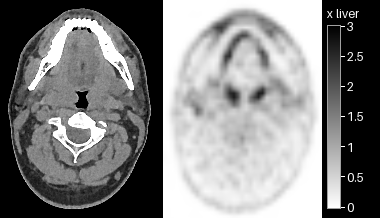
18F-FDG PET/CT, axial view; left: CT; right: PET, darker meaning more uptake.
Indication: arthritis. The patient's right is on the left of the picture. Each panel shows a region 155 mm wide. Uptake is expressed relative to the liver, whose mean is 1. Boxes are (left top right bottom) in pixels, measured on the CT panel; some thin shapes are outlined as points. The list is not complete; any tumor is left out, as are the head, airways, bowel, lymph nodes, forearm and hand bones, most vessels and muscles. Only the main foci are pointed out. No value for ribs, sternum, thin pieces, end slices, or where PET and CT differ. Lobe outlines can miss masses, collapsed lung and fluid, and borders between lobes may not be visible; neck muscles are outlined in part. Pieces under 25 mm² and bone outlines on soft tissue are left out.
Level of the upper cervical spine.
Structures:
- Cervical vertebra: (69 111 93 128) and (49 119 57 122) and outline 101,123 108,125 104,138 78,154 76,162 74,155 52,136 55,131 62,129 71,142 81,145 91,138 92,132 105,131 101,130; about 0.7 x liver
A focus of increased uptake lies at the level of the upper neck, near the midline, in front of the spine, at (61 85 77 106); up to 2.6 x liver. There is a focus of increased uptake at the level of the upper neck, left of the midline, in front of the spine (up to 2.6 x liver), at (86 86 105 103). There is a focus of increased uptake at the level of the upper neck, over 4 cm in front of the spine, near the midline (up to 2.4 x liver), at (60 32 86 67). Focal uptake at the level of the upper neck, over 4 cm in front of the spine, at (48 17 70 36): up to 2.3 x liver. A focus of increased uptake lies at the level of the upper neck, over 4 cm in front of the spine, at (95 46 105 67); up to 2.1 x liver. There is a focus of increased uptake at the level of the upper neck, over 4 cm in front of the spine (up to 1.8 x liver), at (94 17 116 36).